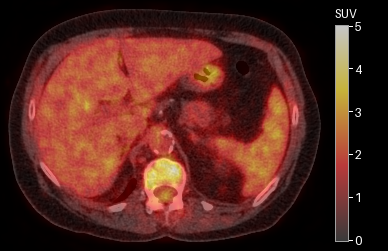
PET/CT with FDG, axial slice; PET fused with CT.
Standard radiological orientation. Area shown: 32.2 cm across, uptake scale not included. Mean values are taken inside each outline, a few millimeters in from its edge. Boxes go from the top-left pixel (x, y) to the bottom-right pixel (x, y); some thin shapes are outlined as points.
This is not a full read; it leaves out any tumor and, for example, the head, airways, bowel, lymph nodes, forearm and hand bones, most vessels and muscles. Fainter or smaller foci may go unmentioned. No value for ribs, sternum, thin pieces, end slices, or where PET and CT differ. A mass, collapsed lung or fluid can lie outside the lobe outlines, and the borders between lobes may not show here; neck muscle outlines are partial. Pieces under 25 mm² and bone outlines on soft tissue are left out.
Abdominal level.
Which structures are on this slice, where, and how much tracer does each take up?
[{"structure": "left adrenal", "location": "(185, 128) to (204, 143)"}, {"structure": "right adrenal", "location": "(118, 138) to (133, 163)"}, {"structure": "left kidney", "location": "(214, 161) to (224, 171)"}, {"structure": "liver", "location": "(35, 37) to (221, 196)", "uptake": "mean SUV 2.1"}, {"structure": "lower lobe of the right lung", "location": "(123, 181) to (133, 196)"}, {"structure": "pancreas", "location": "(182, 100) to (213, 125)", "uptake": "mean SUV 1.6, below the liver"}, {"structure": "spleen", "location": "(214, 88) to (288, 196)", "uptake": "mean SUV 2.5, above the liver"}, {"structure": "stomach with its contents", "location": "(180, 64) to (222, 91)", "uptake": "mean SUV 2.4, similar to the liver"}, {"structure": "aorta", "location": "(148, 131) to (173, 153)", "uptake": "mean SUV 1.9, similar to the liver"}, {"structure": "IVC", "location": "(115, 117) to (145, 137)", "uptake": "mean SUV 2.1, similar to the liver"}, {"structure": "portal or splenic vein", "location": "(102, 103) to (130, 113)"}, {"structure": "left paraspinal muscles", "location": "(174, 205) to (231, 231)", "uptake": "mean SUV 0.9"}, {"structure": "right paraspinal muscles", "location": "(98, 206) to (161, 231)", "uptake": "mean SUV 0.7"}, {"structure": "vertebrae (parts of two levels)", "location": "(143, 158) to (185, 213) and (154, 203) to (162, 210) and (169, 203) to (177, 210)", "uptake": "mean SUV 3.5"}, {"structure": "right ribs", "location": "(29, 100) to (34, 119) and (41, 163) to (57, 183) and (109, 204) to (125, 210)"}, {"structure": "left ribs", "location": "(292, 104) to (298, 123) and (254, 175) to (279, 205) and (202, 202) to (211, 209)"}]